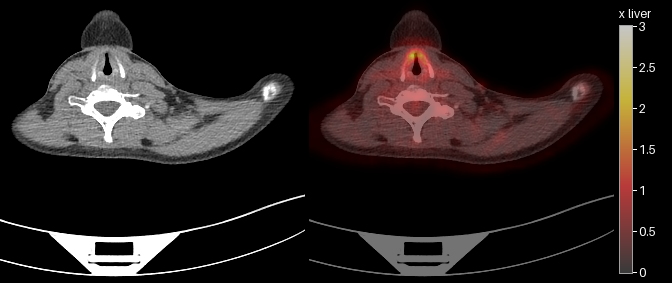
PET/CT with FDG, transverse slice; left: CT; right: fused PET/CT.
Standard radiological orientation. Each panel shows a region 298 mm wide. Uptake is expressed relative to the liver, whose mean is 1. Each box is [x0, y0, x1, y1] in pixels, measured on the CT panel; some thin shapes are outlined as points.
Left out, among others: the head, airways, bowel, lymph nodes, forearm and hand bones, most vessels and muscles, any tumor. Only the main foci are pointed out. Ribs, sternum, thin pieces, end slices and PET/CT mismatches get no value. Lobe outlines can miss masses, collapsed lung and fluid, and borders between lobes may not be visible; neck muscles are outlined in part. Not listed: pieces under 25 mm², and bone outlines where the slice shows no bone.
The slice passes through the thoracic inlet.
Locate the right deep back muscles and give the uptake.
At [75, 118, 100, 142]; mean uptake 0.3 times the liver's.
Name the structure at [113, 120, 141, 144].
Left deep back muscles, mean uptake 0.3 times the liver's.
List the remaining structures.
Left clavicle: [262, 85, 273, 98]
Vertebrae (parts of two levels): outline 104,89 135,95 124,96 121,102 104,99 92,105 102,117 108,118 126,103 129,114 115,120 109,131 109,141 97,119 69,102 70,95 86,98 93,91 and [126, 103, 145, 117]; mean uptake 0.6 times the liver's
There is a focus of increased uptake in the lower neck, near the midline (peak uptake 2.3 times the liver's mean), at [99, 51, 115, 61].